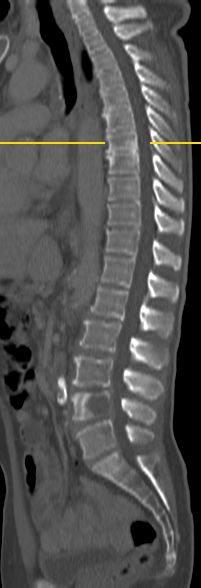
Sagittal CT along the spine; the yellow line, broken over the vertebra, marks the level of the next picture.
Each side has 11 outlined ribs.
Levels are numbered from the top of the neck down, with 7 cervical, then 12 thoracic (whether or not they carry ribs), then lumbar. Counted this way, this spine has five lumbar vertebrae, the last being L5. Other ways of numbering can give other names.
The line crosses the T7 vertebral body.
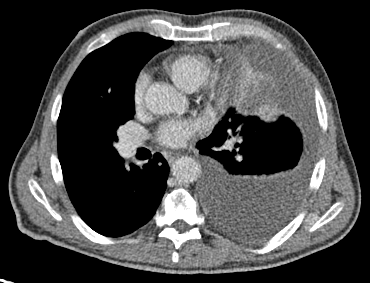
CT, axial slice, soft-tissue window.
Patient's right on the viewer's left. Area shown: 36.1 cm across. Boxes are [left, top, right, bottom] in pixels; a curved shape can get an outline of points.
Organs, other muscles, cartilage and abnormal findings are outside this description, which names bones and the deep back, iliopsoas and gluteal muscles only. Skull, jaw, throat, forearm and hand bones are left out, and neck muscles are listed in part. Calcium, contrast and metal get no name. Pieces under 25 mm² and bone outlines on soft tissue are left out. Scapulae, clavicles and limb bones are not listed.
[{"structure": "part of T6", "location": "[172, 251, 177, 261]"}, {"structure": "T7 vertebra", "location": "[164, 189, 197, 224] and [158, 228, 200, 247]"}, {"structure": "left 5th rib", "location": "[315, 93, 327, 130]"}, {"structure": "left 6th rib", "location": "[311, 160, 323, 189]"}, {"structure": "left 7th rib", "location": "outline 300,216 302,218 296,229 282,243 266,252 254,252 254,250 262,250 272,237"}, {"structure": "left 8th rib", "location": "[198, 216, 204, 224]"}, {"structure": "right 4th rib", "location": "[87, 40, 102, 52]"}, {"structure": "right 5th rib", "location": "[52, 96, 60, 122]"}, {"structure": "right 6th rib", "location": "[52, 156, 62, 182]"}, {"structure": "right 7th rib", "location": "outline 74,217 82,220 90,230 106,237 113,243 98,243 90,239 75,224"}, {"structure": "right 8th rib", "location": "[155, 214, 161, 225]"}, {"structure": "sternum", "location": "[171, 26, 211, 40]"}, {"structure": "left deep back muscles", "location": "[181, 242, 223, 263]"}, {"structure": "right deep back muscles", "location": "[134, 239, 171, 259]"}]